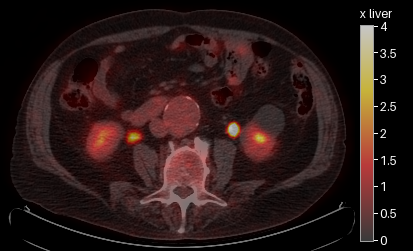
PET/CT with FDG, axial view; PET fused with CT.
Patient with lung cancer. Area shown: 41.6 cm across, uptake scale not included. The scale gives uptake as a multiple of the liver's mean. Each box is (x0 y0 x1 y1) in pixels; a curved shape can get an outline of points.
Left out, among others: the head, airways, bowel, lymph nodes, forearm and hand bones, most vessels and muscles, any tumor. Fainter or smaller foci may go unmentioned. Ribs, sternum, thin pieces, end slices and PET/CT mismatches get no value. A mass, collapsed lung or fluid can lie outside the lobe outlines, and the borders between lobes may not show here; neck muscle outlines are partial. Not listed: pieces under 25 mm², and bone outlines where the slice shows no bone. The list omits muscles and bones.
The slice passes through the abdomen.
The left kidney is at (240 111 283 159), about 0.8 x liver. Right kidney (85 120 124 160): about 1.3 x liver. The aorta is at (163 96 199 135), about 0.7 x liver. IVC, (149 118 166 137), about 0.6 x liver.
Increased uptake in or close to the left kidney lies at (227 122 239 136) and (254 133 265 142); brightest of these: peak above the display maximum of 4 x liver. On PET there is increased uptake at (99 135 102 142), in or next to the right kidney (up to 2.2 x liver).
Further areas of uptake in the abdomen or pelvis: (128 133 138 141); up to 3.6 x liver.